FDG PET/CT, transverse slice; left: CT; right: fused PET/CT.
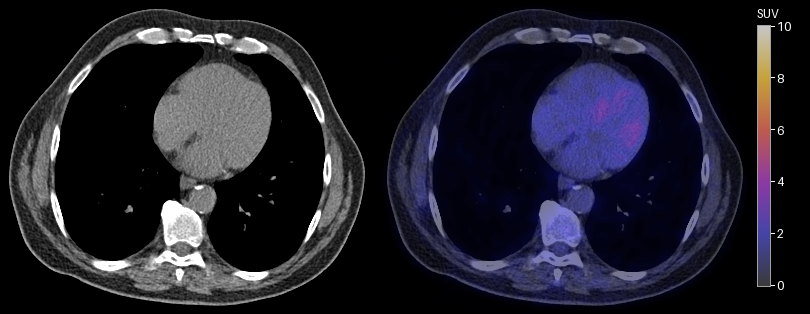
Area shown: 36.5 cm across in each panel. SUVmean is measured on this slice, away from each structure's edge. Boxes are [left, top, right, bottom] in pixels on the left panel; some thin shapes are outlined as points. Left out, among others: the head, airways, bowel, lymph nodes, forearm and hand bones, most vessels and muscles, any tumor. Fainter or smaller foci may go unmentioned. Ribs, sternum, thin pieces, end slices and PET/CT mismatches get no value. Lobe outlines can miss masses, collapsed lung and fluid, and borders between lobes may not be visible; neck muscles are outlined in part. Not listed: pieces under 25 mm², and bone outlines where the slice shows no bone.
Thoracic level.
Left lower lobe [208, 136, 323, 271]: SUVmean about 0.4. The right lower lobe is at [56, 133, 178, 259], SUVmean about 0.3. Right middle lobe, [62, 44, 201, 135], SUVmean about 0.3. Left upper lobe outline 237,55 267,55 283,64 306,95 321,135 291,140 269,154 257,157 273,131 276,100 259,73 237,59: SUVmean about 0.3. Myocardium, outline 250,81 266,84 272,92 275,103 272,131 255,159 247,165 231,166 228,163 241,155 262,131 267,114 264,95 259,89 248,89 229,114 221,119 202,121 234,89, SUVmean about 2.3. Left atrium [179, 138, 229, 175]: SUVmean about 1.7. Right atrium, [151, 92, 195, 151], SUVmean about 1.7. Left ventricle [200, 89, 266, 160]: SUVmean about 2.1. The right ventricle is at [179, 64, 250, 123], SUVmean about 1.6. Aorta, [188, 186, 216, 212], SUVmean about 1.4. Left deep back muscles, [185, 269, 235, 291], SUVmean about 1.0. The right deep back muscles are at [131, 264, 173, 286], SUVmean about 0.8. Sternum: [187, 33, 214, 42]. Vertebrae (parts of two levels), [164, 207, 201, 246] and [147, 250, 210, 272] and [176, 269, 183, 279], SUVmean about 1.7. Right ribs at [68, 67, 89, 92] and [51, 127, 59, 160] and [51, 193, 66, 237] and [94, 261, 130, 269]. Left ribs: [305, 89, 323, 122] and [324, 155, 330, 185] and [304, 212, 320, 242] and [234, 270, 266, 279].